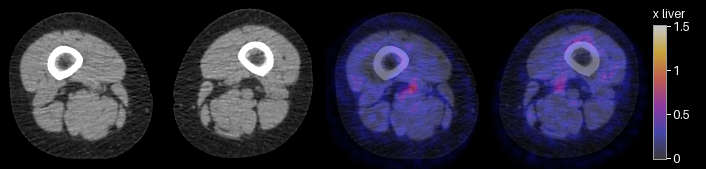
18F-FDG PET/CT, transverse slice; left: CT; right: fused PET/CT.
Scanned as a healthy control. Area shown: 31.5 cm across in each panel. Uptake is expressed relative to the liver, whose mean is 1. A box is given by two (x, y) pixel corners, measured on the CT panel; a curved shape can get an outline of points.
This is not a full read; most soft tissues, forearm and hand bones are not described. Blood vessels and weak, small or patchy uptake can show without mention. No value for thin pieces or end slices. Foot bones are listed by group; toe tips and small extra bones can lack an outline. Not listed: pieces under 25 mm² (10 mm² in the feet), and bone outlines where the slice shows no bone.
The slice passes through the thighs.
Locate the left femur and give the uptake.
At (238, 41)-(273, 75); mean uptake 0.1 times the liver's.
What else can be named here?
Right femur: (47, 46)-(82, 79); mean uptake 0.2 times the liver's